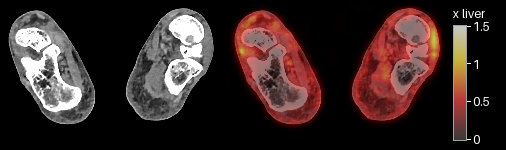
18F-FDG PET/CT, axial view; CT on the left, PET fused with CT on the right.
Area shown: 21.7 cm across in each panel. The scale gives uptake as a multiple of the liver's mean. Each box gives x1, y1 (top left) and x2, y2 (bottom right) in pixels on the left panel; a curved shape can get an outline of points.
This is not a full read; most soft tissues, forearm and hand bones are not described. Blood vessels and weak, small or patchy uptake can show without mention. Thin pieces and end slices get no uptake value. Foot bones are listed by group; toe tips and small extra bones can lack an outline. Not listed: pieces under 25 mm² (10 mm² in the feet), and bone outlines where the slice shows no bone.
The slice passes through the ankles or feet.
Left tarsal bones, x1=164 y1=15 x2=203 y2=94, about 0.2 x liver. The right tarsal bones are at x1=17 y1=27 x2=81 y2=110, about 0.2 x liver.
Focal uptake in the left ankle or foot, next to the left tarsal bones, at x1=204 y1=29 x2=211 y2=57: up to 1.2 x liver. Focal uptake in the right ankle or foot, next to the right tarsal bones, at x1=13 y1=47 x2=18 y2=54: up to 1.0 x liver. Blood vessels and other physiologic uptake can look like this, as can disease.